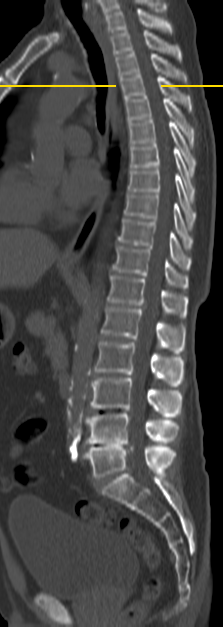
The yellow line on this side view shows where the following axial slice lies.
The line runs through the body of T4.
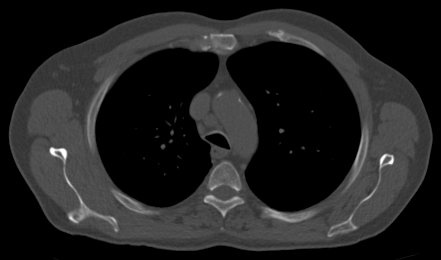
CT, axial slice, bone window.
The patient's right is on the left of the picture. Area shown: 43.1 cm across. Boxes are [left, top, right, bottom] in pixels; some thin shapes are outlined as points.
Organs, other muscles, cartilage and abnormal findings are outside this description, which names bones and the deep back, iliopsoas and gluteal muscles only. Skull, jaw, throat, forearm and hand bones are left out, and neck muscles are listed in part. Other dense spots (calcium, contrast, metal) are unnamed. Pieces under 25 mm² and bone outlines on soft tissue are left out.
T4: [208, 162, 241, 190] and [204, 195, 244, 216]. Left rib 3: [275, 31, 323, 54]. Left rib 4 at outline 365,125 367,147 363,164 344,191 353,174 354,160 361,145. The left rib 5 is at [260, 208, 313, 221]. The right rib 3 is at outline 110,77 112,77 109,85 102,95 95,114 93,142 90,148 88,112 103,83. Right rib 4 at outline 113,189 120,194 126,195 128,199 138,203 142,208 158,213 140,213 139,211 131,210 116,198. The sternum is at [205, 33, 236, 53]. Left scapula at outline 385,153 391,154 394,160 381,169 383,175 377,188 353,214 352,221 356,227 329,236 329,229 346,220 353,212 352,209 375,188 379,179 379,159. Right scapula at outline 51,147 66,150 67,178 88,207 115,218 117,230 99,217 87,216 78,222 68,217 68,213 78,207 79,201 64,177 62,161 49,152. Left paraspinal muscles at [228, 208, 263, 231]. The right paraspinal muscles are at [184, 206, 218, 230].